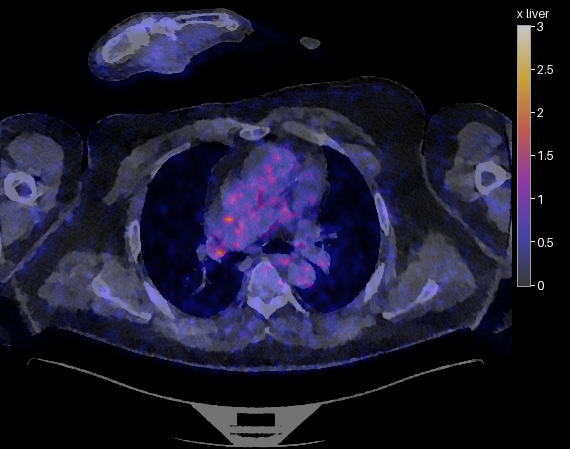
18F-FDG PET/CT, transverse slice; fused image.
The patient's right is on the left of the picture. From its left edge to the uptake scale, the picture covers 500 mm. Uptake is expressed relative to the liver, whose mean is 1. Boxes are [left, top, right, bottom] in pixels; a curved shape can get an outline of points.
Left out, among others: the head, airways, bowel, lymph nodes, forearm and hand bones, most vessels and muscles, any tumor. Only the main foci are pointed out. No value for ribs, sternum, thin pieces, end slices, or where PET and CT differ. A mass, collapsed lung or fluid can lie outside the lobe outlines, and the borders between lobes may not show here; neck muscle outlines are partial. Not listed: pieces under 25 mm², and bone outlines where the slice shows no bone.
Chest.
| Structure | Location | Uptake |
|---|---|---|
| left lower lobe | [298, 266, 354, 313] | mean uptake 0.3 times the liver's |
| right lower lobe | outline 232,268 241,273 237,293 226,307 214,315 207,316 226,292 | - |
| left upper lobe | [321, 147, 380, 298] | mean uptake 0.2 times the liver's |
| right upper lobe | [140, 142, 231, 316] | mean uptake 0.2 times the liver's |
| myocardium | [289, 165, 330, 208] | mean uptake 0.5 times the liver's |
| aorta | [221, 182, 258, 212] and [287, 263, 315, 287] | mean uptake 0.8 times the liver's |
| main pulmonary artery | [246, 141, 297, 191] | mean uptake 0.6 times the liver's |
| pulmonary artery | [226, 209, 268, 247] and [298, 240, 317, 256] | mean uptake 0.8 times the liver's |
| left deep back muscles | [272, 312, 310, 337] | mean uptake 0.3 times the liver's |
| right deep back muscles | [224, 311, 262, 337] | mean uptake 0.4 times the liver's |
| left humerus | [476, 161, 506, 193] | mean uptake 0.2 times the liver's |
| right humerus | [3, 170, 36, 204] | mean uptake 0.3 times the liver's |
| left scapula | outline 428,280 433,280 438,285 432,298 423,304 419,302 392,318 384,315 409,306 421,295 | mean uptake 0.5 times the liver's |
| right scapula | outline 96,276 102,277 116,297 136,311 146,311 149,318 133,315 126,308 96,295 90,284 | mean uptake 0.5 times the liver's |
| sternum | [240, 124, 268, 138] | - |
| vertebrae (parts of two levels) | [249, 262, 284, 290] and [273, 297, 281, 302] and [247, 299, 286, 319] | mean uptake 0.6 times the liver's |
| right ribs | [152, 150, 176, 174] and [129, 218, 139, 259] and [144, 282, 171, 316] | - |
| left ribs | [374, 191, 388, 233] and [365, 261, 384, 301] and [287, 292, 310, 313] | - |